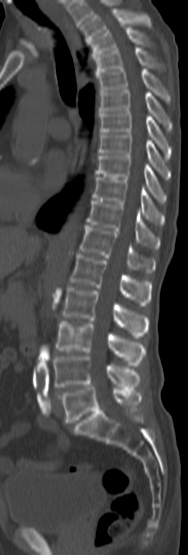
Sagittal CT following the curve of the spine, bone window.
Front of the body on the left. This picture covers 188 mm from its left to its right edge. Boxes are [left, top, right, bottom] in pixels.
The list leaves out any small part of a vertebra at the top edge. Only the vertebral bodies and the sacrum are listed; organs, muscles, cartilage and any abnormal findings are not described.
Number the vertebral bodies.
T1 at [72, 3, 92, 22]. The T2 vertebra is at [82, 18, 103, 36]. T3 at [92, 35, 114, 53]. T4 at [96, 52, 122, 71]. T5: [100, 72, 128, 89]. T6 at [101, 92, 130, 110]. T7 at [101, 114, 131, 131]. T8: [100, 135, 131, 154]. T9 at [98, 156, 130, 176]. The T10 vertebra is at [95, 178, 127, 201]. The T11 vertebra is at [91, 204, 122, 227]. The T12 vertebra is at [82, 228, 116, 254]. L1 at [72, 255, 105, 284]. L2 at [64, 288, 97, 317]. L3: [57, 322, 92, 350]. The L4 vertebra is at [54, 357, 91, 386]. L5 at [63, 388, 96, 420]. The sacrum and coccyx are at [73, 408, 162, 545].